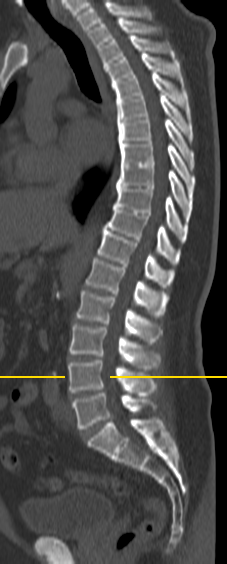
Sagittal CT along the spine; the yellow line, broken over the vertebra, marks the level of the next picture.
Level: L4.
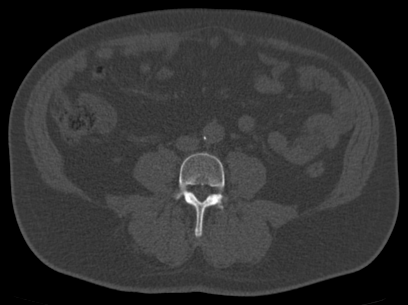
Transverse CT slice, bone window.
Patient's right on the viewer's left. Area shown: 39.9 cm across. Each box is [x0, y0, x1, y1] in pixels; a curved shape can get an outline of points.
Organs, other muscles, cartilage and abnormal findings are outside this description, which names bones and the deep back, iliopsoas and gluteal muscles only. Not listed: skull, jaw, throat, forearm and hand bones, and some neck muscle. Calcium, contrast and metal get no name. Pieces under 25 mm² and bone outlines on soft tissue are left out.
L4 at [174, 154, 224, 236]. Left paraspinal muscles at [206, 208, 268, 265]. Right paraspinal muscles at [131, 206, 193, 262]. The left psoas muscle is at [228, 152, 264, 194]. The right psoas muscle is at [137, 149, 176, 191].